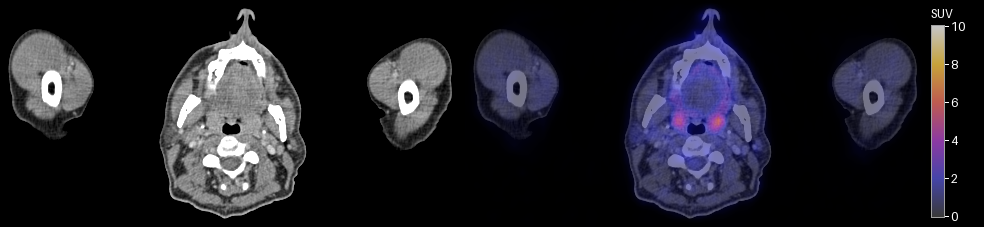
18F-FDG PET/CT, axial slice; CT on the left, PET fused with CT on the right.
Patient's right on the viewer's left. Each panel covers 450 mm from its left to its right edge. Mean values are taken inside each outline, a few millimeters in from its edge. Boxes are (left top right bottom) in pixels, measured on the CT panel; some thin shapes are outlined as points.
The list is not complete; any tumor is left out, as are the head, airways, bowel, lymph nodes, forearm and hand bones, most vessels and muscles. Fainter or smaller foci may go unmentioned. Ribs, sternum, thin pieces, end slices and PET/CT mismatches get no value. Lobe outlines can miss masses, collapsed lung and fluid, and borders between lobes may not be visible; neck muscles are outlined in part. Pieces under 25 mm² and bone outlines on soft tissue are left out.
Level of the upper cervical spine.
[{"structure": "left humerus", "location": "(398 79 418 114)", "uptake": "SUVmean about 0.5"}, {"structure": "right humerus", "location": "(42 69 61 106)", "uptake": "SUVmean about 0.5"}, {"structure": "cervical vertebrae (parts of two levels)", "location": "(222 137 236 147) and (231 143 244 154) and (217 146 227 154) and (245 151 258 162) and (203 155 218 165) and (211 162 219 167) and (226 165 244 177)"}]
Focal uptake at the level of the upper neck, left of the midline, in front of the spine, at (243 112 259 131): peak SUV 5.8 in this picture. There is a focus of increased uptake at the level of the upper neck, right of the midline, in front of the spine (peak SUV 4.7 in this picture), at (208 111 220 128).